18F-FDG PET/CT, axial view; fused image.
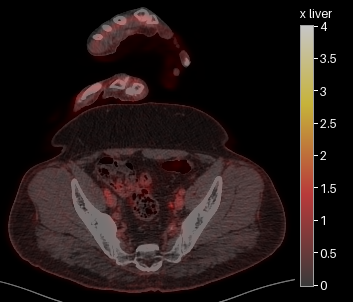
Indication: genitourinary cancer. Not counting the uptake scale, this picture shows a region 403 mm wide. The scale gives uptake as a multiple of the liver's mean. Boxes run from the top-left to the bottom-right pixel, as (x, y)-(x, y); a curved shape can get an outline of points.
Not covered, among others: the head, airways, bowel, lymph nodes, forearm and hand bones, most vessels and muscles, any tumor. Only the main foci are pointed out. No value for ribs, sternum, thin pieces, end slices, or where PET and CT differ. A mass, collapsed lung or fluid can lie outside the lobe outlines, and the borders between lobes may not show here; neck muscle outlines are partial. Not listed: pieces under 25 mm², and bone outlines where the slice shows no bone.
Pelvis.
Left iliac artery at (179, 189)-(184, 195). Right iliac artery: (104, 188)-(110, 196). The left iliac vein is at (174, 197)-(183, 209). Right iliac vein: (106, 195)-(116, 207). The left gluteus maximus is at outline (247, 230) (255, 232) (256, 239) (246, 249) (193, 272) (181, 272) (182, 264) (204, 247), mean uptake 0.2 times the liver's. Right gluteus maximus, (36, 228)-(115, 275), mean uptake 0.1 times the liver's. Left gluteus medius, (205, 168)-(259, 239), mean uptake 0.2 times the liver's. Right gluteus medius outline (44, 172) (52, 172) (55, 176) (57, 201) (64, 216) (78, 230) (88, 234) (90, 240) (82, 239) (70, 232) (49, 228) (43, 223) (31, 193) (31, 186) (33, 180): mean uptake 0.2 times the liver's. Left gluteus minimus (213, 171)-(237, 219): mean uptake 0.2 times the liver's. The right gluteus minimus is at (59, 173)-(82, 225), mean uptake 0.2 times the liver's. Left iliopsoas, (183, 163)-(221, 208), mean uptake 0.2 times the liver's. Right iliopsoas, (72, 167)-(104, 209), mean uptake 0.2 times the liver's. Left ilium (182, 176)-(222, 254): mean uptake 0.1 times the liver's. Right ilium, outline (74, 178) (91, 205) (109, 218) (112, 243) (110, 255) (102, 250) (78, 215) (72, 201) (71, 180), mean uptake 0.1 times the liver's. Sacrum outline (110, 219) (115, 225) (115, 236) (120, 242) (121, 249) (129, 255) (134, 254) (136, 248) (143, 244) (156, 244) (159, 253) (167, 253) (172, 249) (180, 234) (179, 261) (172, 262) (163, 259) (160, 266) (154, 270) (140, 269) (133, 262) (117, 264) (114, 258): mean uptake 0.1 times the liver's.